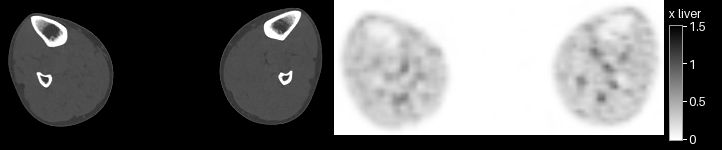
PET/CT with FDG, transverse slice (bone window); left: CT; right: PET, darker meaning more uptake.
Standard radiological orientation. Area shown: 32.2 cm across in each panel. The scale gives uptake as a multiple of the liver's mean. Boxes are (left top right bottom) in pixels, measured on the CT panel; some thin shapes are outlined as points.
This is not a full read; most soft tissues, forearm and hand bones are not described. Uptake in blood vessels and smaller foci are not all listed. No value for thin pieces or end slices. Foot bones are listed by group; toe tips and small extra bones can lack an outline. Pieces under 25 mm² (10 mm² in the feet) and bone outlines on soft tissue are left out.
The slice passes through the lower legs.
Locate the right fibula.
At (36 72 52 88).
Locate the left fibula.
At (278 71 293 85).
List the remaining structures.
Left tibia: (263 9 300 41); about 0.1 x liver
Right tibia: (31 14 68 47); about 0.1 x liver